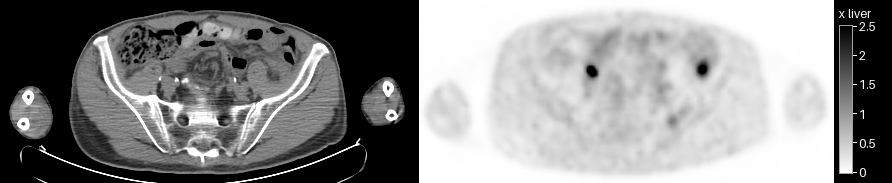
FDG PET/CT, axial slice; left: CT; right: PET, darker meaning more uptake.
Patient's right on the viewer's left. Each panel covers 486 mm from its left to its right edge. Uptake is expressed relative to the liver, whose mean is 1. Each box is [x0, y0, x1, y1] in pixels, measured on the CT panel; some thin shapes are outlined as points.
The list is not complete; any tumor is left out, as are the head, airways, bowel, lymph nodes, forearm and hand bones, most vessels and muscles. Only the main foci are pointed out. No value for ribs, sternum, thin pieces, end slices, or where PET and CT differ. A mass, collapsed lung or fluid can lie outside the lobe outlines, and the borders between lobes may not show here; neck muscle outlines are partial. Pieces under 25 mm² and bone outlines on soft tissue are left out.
Pelvic level.
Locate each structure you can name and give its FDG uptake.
Structures:
Left iliac artery: [241, 82, 247, 87]
Right iliac artery: [159, 70, 170, 80]
Left iliac vein: [233, 86, 246, 97]
Right iliac vein: [162, 78, 173, 91]
Left deep back muscles: [212, 158, 227, 163]
Right deep back muscles: [174, 153, 198, 164]
Left gluteus maximus: outline 315,123 321,123 314,132 294,146 260,160 243,162 247,155 266,141; mean uptake 0.3 times the liver's
Right gluteus maximus: [109, 131, 165, 161]; mean uptake 0.4 times the liver's
Left gluteus medius: outline 327,69 334,72 336,94 326,119 322,122 298,123 266,136 268,126 276,117 304,101 316,90; mean uptake 0.3 times the liver's
Right gluteus medius: [77, 72, 141, 135]; mean uptake 0.4 times the liver's
Left gluteus minimus: outline 321,62 323,69 314,88 300,101 287,106 307,86
Right gluteus minimus: outline 93,53 97,57 102,79 119,102 109,97 95,84 90,65
Left iliopsoas: [247, 62, 297, 97]; mean uptake 0.3 times the liver's
Right iliopsoas: [115, 60, 160, 94]; mean uptake 0.4 times the liver's
Left ilium: outline 318,43 324,45 327,52 317,62 306,87 274,114 255,143 242,152 238,145 254,106 286,91 297,79 313,46; mean uptake 0.6 times the liver's
Right ilium: outline 99,37 107,39 120,83 139,96 154,97 154,108 168,136 165,151 153,142 136,114 106,83 101,55 94,45; mean uptake 0.5 times the liver's
Sacrum: [154, 99, 253, 162]; mean uptake 0.5 times the liver's
There is increased uptake outside the named organs at [279, 63, 287, 74] (peak above 2.5 times the liver's mean, the top of the scale). Uptake is also increased at [168, 65, 177, 76] (peak above 2.5 times the liver's mean, the top of the scale).